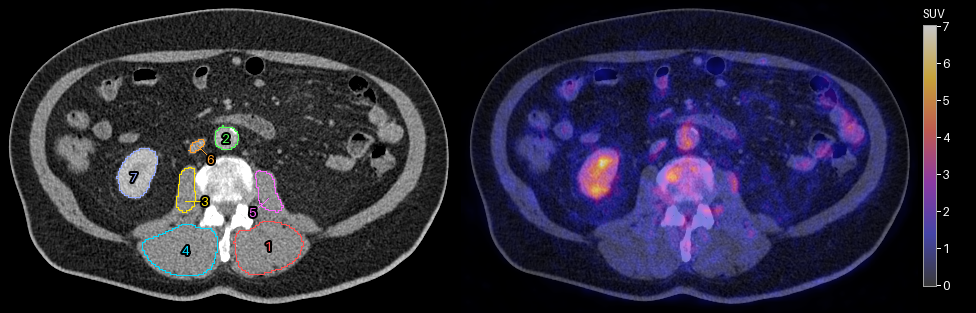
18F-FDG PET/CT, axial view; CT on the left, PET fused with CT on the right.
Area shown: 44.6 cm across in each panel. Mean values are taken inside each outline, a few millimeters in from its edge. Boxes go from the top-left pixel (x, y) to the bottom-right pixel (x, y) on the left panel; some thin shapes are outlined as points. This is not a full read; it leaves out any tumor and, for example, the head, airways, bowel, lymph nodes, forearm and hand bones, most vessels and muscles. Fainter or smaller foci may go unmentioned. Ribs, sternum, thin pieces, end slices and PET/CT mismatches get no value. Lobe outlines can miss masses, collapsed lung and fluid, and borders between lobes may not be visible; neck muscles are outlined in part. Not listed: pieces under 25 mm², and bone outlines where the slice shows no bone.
Abdomen.
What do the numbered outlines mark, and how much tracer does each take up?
1: left deep back muscles, SUVmean about 0.9
2: aorta, SUVmean about 3.1
3: right psoas, SUVmean about 1.2
4: right deep back muscles, SUVmean about 0.9
5: left psoas, SUVmean about 1.4
6: inferior vena cava
7: right kidney, SUVmean about 4.1
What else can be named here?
Vertebrae (parts of two levels): (196, 158) to (252, 200) and (236, 204) to (252, 227) and (201, 205) to (215, 226) and (210, 213) to (223, 224) and (232, 213) to (246, 227) and (219, 230) to (229, 261); SUVmean about 2.8
On PET there is increased uptake at (131, 185) to (143, 193) and (134, 158) to (149, 174), in or next to the right kidney (highest among them: peak SUV 6.9 in this picture).